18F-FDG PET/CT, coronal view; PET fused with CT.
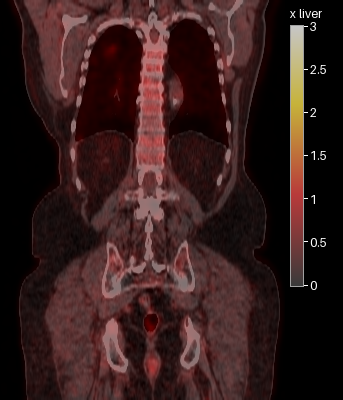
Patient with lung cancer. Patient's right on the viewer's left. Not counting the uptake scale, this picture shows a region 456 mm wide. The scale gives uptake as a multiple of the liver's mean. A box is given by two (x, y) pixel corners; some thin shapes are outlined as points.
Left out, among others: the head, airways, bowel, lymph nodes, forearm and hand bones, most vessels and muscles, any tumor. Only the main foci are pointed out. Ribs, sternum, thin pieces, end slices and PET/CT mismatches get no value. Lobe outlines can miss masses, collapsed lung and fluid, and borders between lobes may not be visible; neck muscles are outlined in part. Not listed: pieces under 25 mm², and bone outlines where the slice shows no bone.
The plane lies in the back part of the trunk.
Lower lobe of the left lung (169, 44)-(227, 146): about 0.2 x liver. Lower lobe of the right lung, (75, 44)-(140, 140), about 0.3 x liver. The upper lobe of the left lung is at (171, 19)-(214, 55), about 0.2 x liver. Upper lobe of the right lung (97, 25)-(140, 52): about 0.2 x liver. Aorta at (169, 75)-(184, 108). The left paraspinal muscles are at (155, 209)-(189, 252) and (156, 0)-(176, 18), about 0.3 x liver. The right paraspinal muscles are at (110, 216)-(141, 255) and (128, 0)-(148, 21), about 0.3 x liver. Left gluteus maximus (204, 247)-(249, 399): about 0.3 x liver. Right gluteus maximus (48, 259)-(91, 399): about 0.3 x liver. The left gluteus medius is at (190, 244)-(206, 283), about 0.2 x liver. Right gluteus medius (84, 244)-(105, 296): about 0.3 x liver. Right psoas muscle at (124, 175)-(133, 190). Left iliac bone, (174, 241)-(194, 290), about 0.4 x liver. Left pelvic bone (180, 319)-(199, 368): about 0.3 x liver. Right iliac bone (102, 244)-(122, 296): about 0.4 x liver. The right pelvic bone is at (103, 319)-(127, 371), about 0.3 x liver. Sacrum (118, 262)-(180, 293) and (152, 262)-(164, 271): about 0.2 x liver. The left scapula is at outline (235, 0) (243, 0) (243, 2) (242, 5) (235, 9) (229, 19) (229, 30) (233, 37) (233, 55) (228, 65) (226, 59) (232, 52) (232, 41) (228, 33) (228, 19) (226, 15) (220, 15) (219, 11) (214, 11) (210, 6) (215, 6) (216, 9) (222, 9) (223, 12) (227, 12) (228, 9) (232, 8). Right scapula, outline (63, 16) (72, 16) (73, 19) (85, 19) (83, 24) (75, 24) (74, 27) (70, 28) (69, 33) (66, 34) (63, 44) (63, 52) (62, 53) (63, 77) (61, 78) (61, 86) (63, 87) (63, 90) (66, 91) (66, 96) (63, 96) (59, 80) (62, 71) (61, 53) (62, 52) (62, 44) (64, 40) (64, 25) (62, 21), about 0.3 x liver. The vertebrae (parts of 17 levels) are at (149, 0)-(153, 5) and (148, 12)-(157, 24) and (155, 12)-(173, 27) and (130, 19)-(151, 30) and (144, 28)-(163, 49) and (144, 47)-(162, 61) and (142, 62)-(162, 74) and (140, 75)-(161, 86) and (139, 87)-(161, 102) and (139, 103)-(161, 115) and (138, 116)-(163, 130) and (136, 131)-(164, 149) and (136, 153)-(163, 168) and (138, 169)-(145, 183) and (154, 169)-(162, 183) and (125, 187)-(178, 218) and (133, 209)-(138, 218) and (159, 209)-(163, 218) and (144, 216)-(152, 230) and (145, 234)-(151, 249) and (144, 247)-(152, 258), about 0.7 x liver. The right ribs are at (98, 19)-(130, 30) and (136, 31)-(142, 36) and (88, 37)-(94, 46) and (84, 50)-(89, 58) and (81, 62)-(86, 71) and (80, 78)-(84, 86) and (76, 97)-(80, 105) and (71, 119)-(74, 133) and (70, 147)-(74, 161) and (76, 178)-(79, 190). Left ribs at (175, 12)-(201, 21) and (208, 28)-(214, 36) and (165, 31)-(168, 40) and (215, 44)-(218, 52) and (218, 59)-(222, 68) and (219, 75)-(222, 83) and (222, 94)-(225, 105) and (226, 122)-(230, 133) and (226, 150)-(230, 161) and (218, 175)-(221, 183).